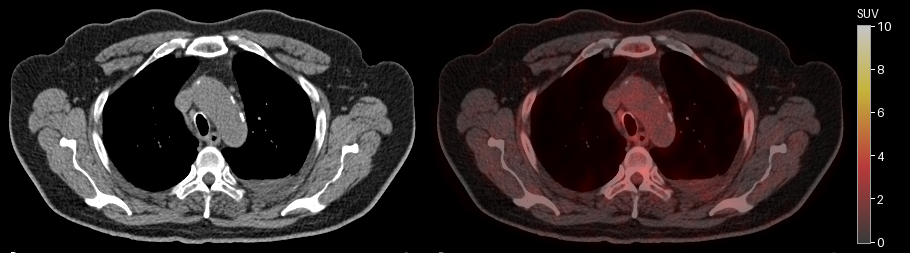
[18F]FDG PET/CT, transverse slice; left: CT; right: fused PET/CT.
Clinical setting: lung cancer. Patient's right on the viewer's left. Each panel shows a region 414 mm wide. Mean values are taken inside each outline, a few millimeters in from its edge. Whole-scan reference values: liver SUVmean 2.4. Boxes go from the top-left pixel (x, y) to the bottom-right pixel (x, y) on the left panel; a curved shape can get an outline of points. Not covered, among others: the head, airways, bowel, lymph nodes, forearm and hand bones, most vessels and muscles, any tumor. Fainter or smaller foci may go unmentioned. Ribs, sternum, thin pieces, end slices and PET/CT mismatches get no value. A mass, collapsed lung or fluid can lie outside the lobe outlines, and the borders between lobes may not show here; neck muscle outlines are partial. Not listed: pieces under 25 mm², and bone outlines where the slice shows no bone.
Thoracic level.
| Structure | Location | Uptake |
|---|---|---|
| left lower lobe | (223, 149) to (295, 191) | SUVmean 0.9, well below the liver |
| left upper lobe | (233, 53) to (314, 171) | SUVmean 0.4, well below the liver |
| right upper lobe | (104, 56) to (197, 191) | SUVmean 0.4, well below the liver |
| aorta | (193, 76) to (246, 146) | SUVmean 1.6, below the liver |
| left deep back muscles | (212, 193) to (245, 217) | SUVmean 0.8 |
| right deep back muscles | (170, 193) to (203, 214) | SUVmean 0.8 |
| left scapula | outline (353, 144) (356, 144) (357, 151) (348, 152) (344, 156) (339, 176) (334, 181) (329, 182) (319, 196) (319, 201) (324, 205) (322, 209) (313, 211) (301, 206) (282, 213) (294, 200) (316, 194) (326, 183) (331, 181) (341, 165) (342, 148) | SUVmean 1.2 |
| right scapula | outline (63, 138) (75, 141) (75, 160) (95, 186) (101, 192) (123, 201) (129, 214) (112, 202) (99, 207) (86, 202) (95, 194) (94, 188) (75, 167) (73, 151) (60, 144) | SUVmean 1.0 |
| sternum | (186, 37) to (227, 57) | - |
| vertebrae (parts of two levels) | (196, 147) to (222, 161) and outline (221, 162) (220, 178) (242, 197) (236, 200) (220, 189) (213, 189) (216, 176) (211, 171) (204, 172) (200, 178) (208, 189) (195, 189) (185, 197) (178, 197) (178, 193) (198, 177) (199, 169) (217, 167) and (204, 195) to (209, 217) | - |
| right ribs | (135, 50) to (159, 74) and (95, 92) to (106, 117) and (95, 133) to (109, 171) and (171, 166) to (195, 193) | - |
| left ribs | (252, 44) to (277, 66) and (301, 78) to (319, 100) and (316, 110) to (325, 152) and (223, 167) to (236, 186) | - |